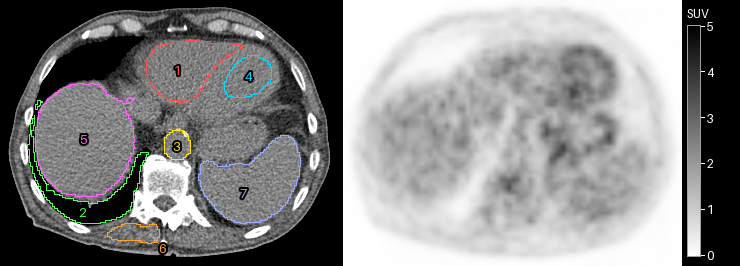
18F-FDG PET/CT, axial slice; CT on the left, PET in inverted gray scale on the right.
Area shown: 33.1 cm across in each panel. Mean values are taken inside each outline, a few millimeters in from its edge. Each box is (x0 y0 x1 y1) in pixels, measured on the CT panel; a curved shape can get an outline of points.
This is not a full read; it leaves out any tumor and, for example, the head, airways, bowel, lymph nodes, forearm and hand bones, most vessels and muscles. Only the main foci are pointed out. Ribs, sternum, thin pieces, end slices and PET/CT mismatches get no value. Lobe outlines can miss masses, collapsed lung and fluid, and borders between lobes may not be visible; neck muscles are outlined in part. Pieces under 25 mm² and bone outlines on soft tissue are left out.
Level of the lung bases and upper abdomen.
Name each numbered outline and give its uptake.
1: right ventricle, mean SUV 1.8, similar to the liver
2: lower lobe of the right lung, mean SUV 0.5, well below the liver
3: aorta, mean SUV 1.6, similar to the liver
4: left ventricle, mean SUV 2.3, above the liver
5: liver, mean SUV 1.7
6: right paraspinal muscles, mean SUV 1.0
7: spleen, mean SUV 1.8, similar to the liver
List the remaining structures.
Middle lobe of the right lung: outline 123,37 137,37 139,40 100,79 69,80 45,99 38,99 41,84 60,58 86,44; mean SUV 0.2, well below the liver
Stomach with its contents: (203 117 265 160); mean SUV 2.1, above the liver
Heart muscle: (200 47 279 116); mean SUV 2.3, above the liver
IVC: (129 98 160 123); mean SUV 1.9, similar to the liver
Left paraspinal muscles: (171 226 228 246); mean SUV 0.6
Vertebra: (138 159 191 228); mean SUV 2.0
Right ribs: (40 60 54 82) and (24 107 33 125) and (21 144 28 163) and (30 180 43 202) and (131 192 144 215) and (69 223 89 233)
Left ribs: (292 64 305 89) and (308 114 316 133) and (311 152 317 169) and (292 187 307 210) and (188 203 208 225) and (244 227 268 237)